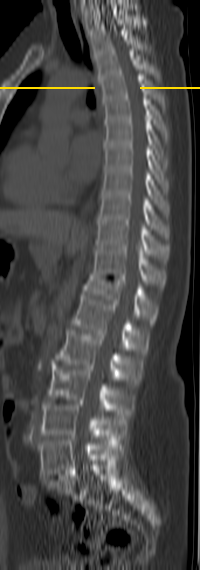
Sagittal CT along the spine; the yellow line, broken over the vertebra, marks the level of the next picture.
The slice is at T4.
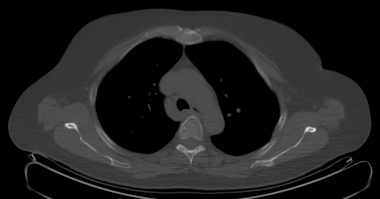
Axial CT, bone window.
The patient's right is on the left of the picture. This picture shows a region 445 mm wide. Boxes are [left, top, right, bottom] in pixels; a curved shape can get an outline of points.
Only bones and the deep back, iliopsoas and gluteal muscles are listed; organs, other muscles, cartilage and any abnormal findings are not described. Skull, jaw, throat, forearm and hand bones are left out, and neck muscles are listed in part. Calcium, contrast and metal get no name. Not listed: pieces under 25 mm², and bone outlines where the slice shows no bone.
T4: [179, 116, 202, 140] and [176, 145, 203, 161]. Sternum at [177, 29, 201, 43]. The left scapula is at outline 308,126 314,127 315,131 306,132 297,145 278,156 273,164 255,164 252,166 258,159 268,159 293,146. The right scapula is at outline 70,122 76,124 82,139 98,152 117,161 127,162 129,165 126,166 111,164 110,160 107,157 98,153 84,143 75,129 66,127 65,124. The left paraspinal muscles are at [195, 153, 218, 168]. Right paraspinal muscles: [161, 152, 187, 167]. Right ribs: [123, 38, 143, 56] and [90, 85, 96, 104] and [97, 127, 115, 150]. Left ribs: [256, 64, 270, 85] and [278, 114, 285, 128] and [259, 140, 274, 155].